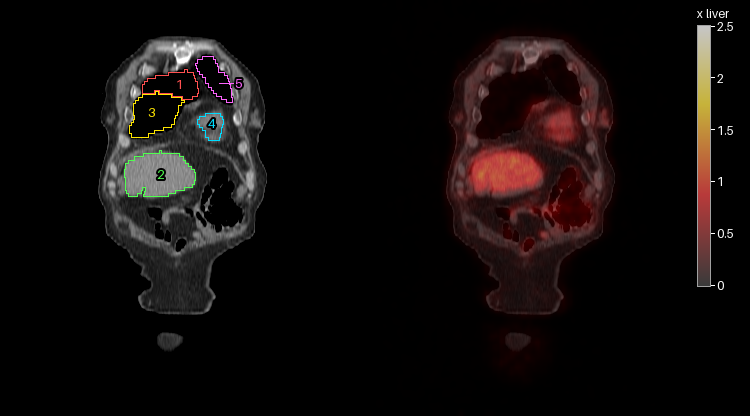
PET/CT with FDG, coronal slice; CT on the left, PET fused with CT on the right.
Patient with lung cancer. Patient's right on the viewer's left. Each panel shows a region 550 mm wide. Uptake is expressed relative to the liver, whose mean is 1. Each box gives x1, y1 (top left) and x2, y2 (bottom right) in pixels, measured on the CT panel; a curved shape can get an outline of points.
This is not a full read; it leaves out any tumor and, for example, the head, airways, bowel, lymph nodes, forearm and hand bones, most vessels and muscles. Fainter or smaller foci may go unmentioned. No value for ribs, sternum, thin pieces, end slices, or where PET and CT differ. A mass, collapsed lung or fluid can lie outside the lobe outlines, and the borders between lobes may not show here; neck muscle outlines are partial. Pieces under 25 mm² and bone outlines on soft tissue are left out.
The plane lies in the front part of the trunk.
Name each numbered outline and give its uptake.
1: right upper lobe, mean uptake 0.1 times the liver's
2: liver, here 0.9 times the whole liver's mean
3: right middle lobe, mean uptake 0.1 times the liver's
4: right ventricle, mean uptake 0.6 times the liver's
5: left upper lobe, mean uptake 0.1 times the liver's
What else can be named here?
Stomach: x1=181 y1=197 x2=187 y2=199
Sternum: x1=175 y1=44 x2=193 y2=65
Right rib: x1=131 y1=88 x2=134 y2=96